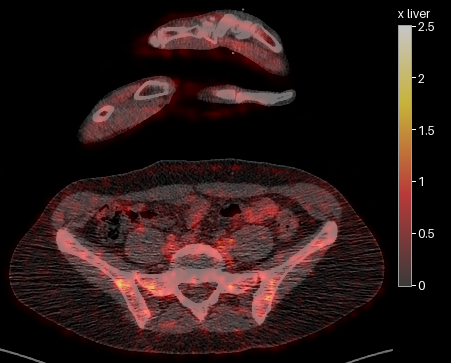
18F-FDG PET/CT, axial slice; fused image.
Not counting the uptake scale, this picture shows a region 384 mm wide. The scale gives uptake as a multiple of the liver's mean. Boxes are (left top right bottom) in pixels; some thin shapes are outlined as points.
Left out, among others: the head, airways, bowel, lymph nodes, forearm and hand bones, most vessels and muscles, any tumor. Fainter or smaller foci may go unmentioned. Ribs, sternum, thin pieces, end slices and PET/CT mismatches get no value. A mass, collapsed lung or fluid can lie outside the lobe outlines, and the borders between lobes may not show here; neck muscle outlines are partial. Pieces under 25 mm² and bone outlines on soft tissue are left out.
Pelvis.
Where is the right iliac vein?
At (164 240 177 252).
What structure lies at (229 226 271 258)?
Left psoas, mean uptake 0.2 times the liver's.
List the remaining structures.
Right iliacus: outline 83,239 127,260 131,265 130,269 121,269 104,261 87,249 81,242
Left deep back muscles: (206 302 248 332); mean uptake 0.2 times the liver's
Right iliac artery: (166 233 176 239)
Left ilium: outline 328,220 336,223 336,238 306,256 285,274 274,291 270,310 258,324 252,316 252,302 260,287 261,271 271,270 290,259 323,229; mean uptake 0.7 times the liver's
Left iliac vein: (218 243 233 259)
Left iliacus: outline 303,239 307,239 304,244 284,261 264,267 264,262 278,251
Left gluteus medius: outline 318,250 324,250 324,258 313,272 285,298 277,301 275,296 285,277 298,263; mean uptake 0.2 times the liver's
Right psoas: (126 228 163 261); mean uptake 0.2 times the liver's
Right gluteus medius: outline 67,256 77,257 105,274 119,290 122,304 78,273 67,262; mean uptake 0.2 times the liver's
Right deep back muscles: (152 302 193 332); mean uptake 0.3 times the liver's
Right ilium: outline 60,228 66,228 81,245 114,268 136,273 134,284 150,313 143,327 138,326 110,276 73,253 61,252 57,244; mean uptake 0.7 times the liver's
Sacrum: outline 174,265 188,268 219,266 223,273 229,274 256,273 256,281 243,292 220,292 200,319 173,293 154,295 135,278 140,273 162,274; mean uptake 0.6 times the liver's
Vertebra: (174 243 220 259)